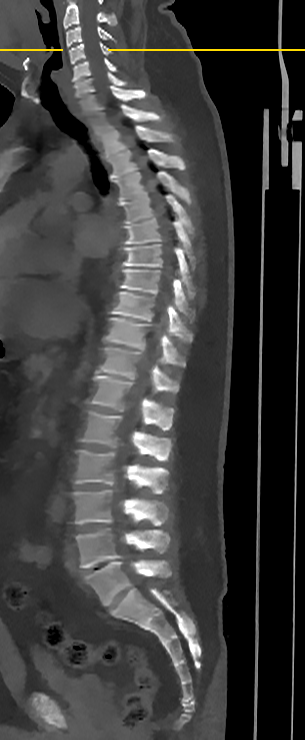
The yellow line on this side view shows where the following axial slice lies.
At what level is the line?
The slice is at C4.
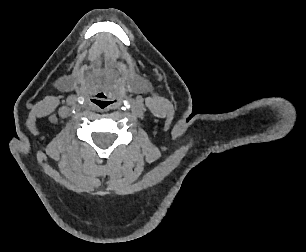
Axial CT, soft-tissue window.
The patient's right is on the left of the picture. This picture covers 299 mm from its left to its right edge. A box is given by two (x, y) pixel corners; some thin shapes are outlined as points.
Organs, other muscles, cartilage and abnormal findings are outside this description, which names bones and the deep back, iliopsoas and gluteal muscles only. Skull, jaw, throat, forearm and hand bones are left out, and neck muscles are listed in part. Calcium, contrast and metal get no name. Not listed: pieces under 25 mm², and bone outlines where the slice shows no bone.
Structures:
C4 vertebra: (76, 117)-(131, 159)